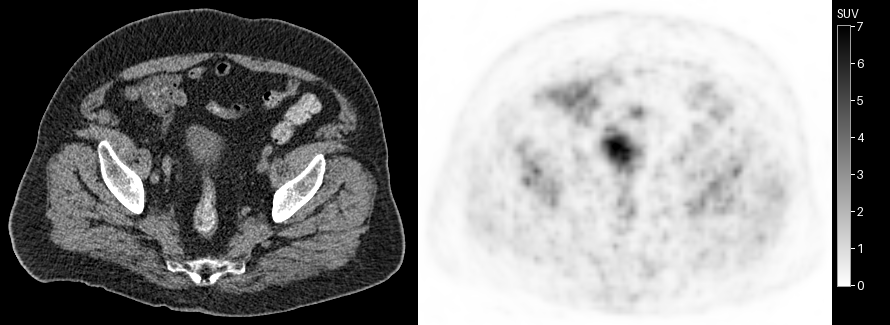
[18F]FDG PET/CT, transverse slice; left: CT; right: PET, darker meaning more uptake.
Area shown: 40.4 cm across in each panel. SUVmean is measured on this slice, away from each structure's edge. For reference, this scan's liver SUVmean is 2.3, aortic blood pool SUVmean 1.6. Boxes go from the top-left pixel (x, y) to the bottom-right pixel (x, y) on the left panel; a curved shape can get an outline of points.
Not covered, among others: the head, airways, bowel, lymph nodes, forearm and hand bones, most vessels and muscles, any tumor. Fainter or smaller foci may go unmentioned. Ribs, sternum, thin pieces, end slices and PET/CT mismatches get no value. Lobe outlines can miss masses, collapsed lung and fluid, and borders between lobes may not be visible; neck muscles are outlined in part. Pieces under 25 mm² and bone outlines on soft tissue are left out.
Pelvis.
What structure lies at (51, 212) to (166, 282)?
Right gluteus maximus, SUVmean 0.8.
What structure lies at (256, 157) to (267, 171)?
Left iliac vein.
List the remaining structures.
Sacrum: (167, 258) to (244, 283); SUVmean 0.8
Left iliac artery: (262, 144) to (272, 156)
Left gluteus minimus: outline (336, 161) (343, 161) (351, 167) (337, 191) (306, 216) (296, 217) (299, 209) (321, 190) (328, 167); SUVmean 1.1
Right gluteus minimus: outline (79, 146) (90, 152) (98, 177) (117, 198) (121, 208) (99, 199) (84, 182) (74, 159) (74, 149); SUVmean 0.7
Right iliopsoas: (91, 127) to (149, 176); SUVmean 0.9
Left gluteus maximus: (239, 232) to (357, 288); SUVmean 0.8
Right iliac artery: (150, 172) to (158, 182)
Left ilium: (271, 154) to (324, 222); SUVmean 2.1
Left iliopsoas: (270, 140) to (332, 185); SUVmean 1.2
Right iliac vein: (162, 158) to (170, 173)
Left gluteus medius: (285, 171) to (371, 237); SUVmean 1.2
Right gluteus medius: (50, 154) to (98, 217); SUVmean 0.8
Right ilium: (98, 141) to (143, 213); SUVmean 2.3
There is increased uptake at (186, 135) to (215, 165) (peak above SUV 7, the top of the scale).